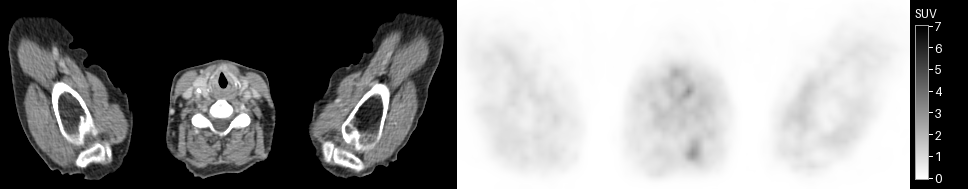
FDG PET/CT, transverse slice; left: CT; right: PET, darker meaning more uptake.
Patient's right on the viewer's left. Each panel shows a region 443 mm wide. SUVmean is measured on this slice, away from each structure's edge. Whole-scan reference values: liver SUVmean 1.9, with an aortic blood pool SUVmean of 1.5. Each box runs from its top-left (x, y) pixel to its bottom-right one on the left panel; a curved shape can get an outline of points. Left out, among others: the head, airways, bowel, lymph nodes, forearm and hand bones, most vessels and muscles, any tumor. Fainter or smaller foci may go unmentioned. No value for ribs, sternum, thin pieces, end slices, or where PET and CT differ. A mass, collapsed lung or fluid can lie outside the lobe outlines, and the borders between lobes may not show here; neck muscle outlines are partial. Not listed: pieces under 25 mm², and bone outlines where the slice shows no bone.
Middle of the neck.
[{"structure": "left lobe of the thyroid", "location": "(241, 79) to (247, 90)"}, {"structure": "right lobe of the thyroid", "location": "(194, 77) to (208, 96)"}, {"structure": "left paraspinal muscles (part)", "location": "(231, 142) to (239, 149)"}, {"structure": "left clavicle", "location": "(323, 143) to (333, 160)"}, {"structure": "right clavicle", "location": "(105, 145) to (110, 156)"}, {"structure": "left humerus", "location": "(341, 83) to (388, 151)", "uptake": "mean SUV 0.6"}, {"structure": "right humerus", "location": "(52, 82) to (96, 145)", "uptake": "mean SUV 0.7"}, {"structure": "left scapula", "location": "(333, 146) to (361, 170)", "uptake": "mean SUV 0.7"}, {"structure": "right scapula", "location": "(77, 142) to (104, 166)", "uptake": "mean SUV 0.8"}, {"structure": "cervical vertebrae (parts of two levels)", "location": "(210, 101) to (232, 117) and (221, 113) to (249, 134) and (192, 115) to (212, 129)"}]
There is a focus of increased uptake in the middle of the neck, left of the midline, next to the left paraspinal muscles (SUV up to 2.9 here), at (234, 150) to (238, 156).